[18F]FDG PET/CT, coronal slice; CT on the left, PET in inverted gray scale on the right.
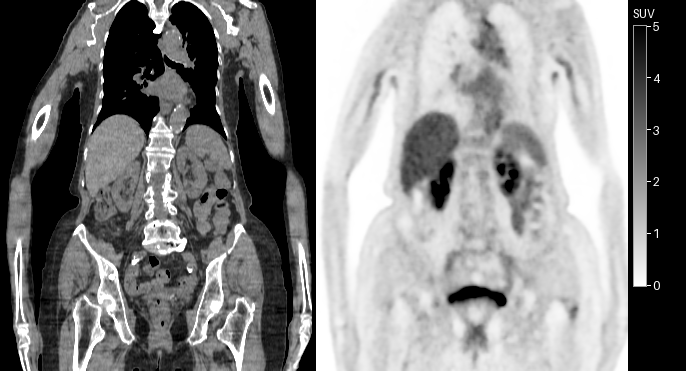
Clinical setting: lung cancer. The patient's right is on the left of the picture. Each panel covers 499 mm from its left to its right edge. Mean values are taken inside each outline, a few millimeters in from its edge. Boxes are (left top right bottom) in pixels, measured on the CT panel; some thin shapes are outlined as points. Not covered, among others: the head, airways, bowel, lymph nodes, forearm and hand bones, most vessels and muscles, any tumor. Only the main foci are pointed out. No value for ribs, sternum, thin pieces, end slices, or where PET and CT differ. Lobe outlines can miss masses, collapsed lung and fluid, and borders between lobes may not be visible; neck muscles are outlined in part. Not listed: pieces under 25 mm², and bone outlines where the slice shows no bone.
The plane lies in the middle of the trunk.
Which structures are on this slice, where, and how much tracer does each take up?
[{"structure": "left kidney", "location": "(176 146 206 198)", "uptake": "SUVmean about 4.1, above the liver"}, {"structure": "right kidney", "location": "(110 162 139 212)", "uptake": "over SUV 5, where the scale ends"}, {"structure": "liver", "location": "(85 114 143 196)", "uptake": "SUVmean about 3.3"}, {"structure": "left lower lobe", "location": "(183 79 225 138)", "uptake": "SUVmean about 0.9, well below the liver"}, {"structure": "right lower lobe", "location": "(93 62 157 134) and (148 49 163 80)", "uptake": "SUVmean about 0.8, well below the liver"}, {"structure": "left upper lobe", "location": "(169 2 217 83)", "uptake": "SUVmean about 0.7, well below the liver"}, {"structure": "right upper lobe", "location": "(103 0 158 78)", "uptake": "SUVmean about 0.5, well below the liver"}, {"structure": "spleen", "location": "(185 125 229 168)", "uptake": "SUVmean about 2.5, below the liver"}, {"structure": "left atrium", "location": "(154 76 181 97)", "uptake": "SUVmean about 2.8, below the liver"}, {"structure": "aorta", "location": "(169 105 187 131) and (163 32 180 52)", "uptake": "SUVmean about 2.8, below the liver"}, {"structure": "left iliac vein", "location": "(183 251 195 266)"}, {"structure": "pulmonary artery", "location": "(173 49 187 61)", "uptake": "SUVmean about 2.9, similar to the liver"}, {"structure": "left gluteus medius", "location": "(226 234 260 296)", "uptake": "SUVmean about 0.9"}, {"structure": "right gluteus medius", "location": "(59 237 88 301)", "uptake": "SUVmean about 0.9"}, {"structure": "left gluteus minimus", "location": "(221 266 231 296)"}, {"structure": "right gluteus minimus", "location": "(84 260 99 294)", "uptake": "SUVmean about 0.9"}, {"structure": "left iliacus", "location": "(204 234 232 261)", "uptake": "SUVmean about 0.9"}, {"structure": "left psoas", "location": "(174 167 185 210)"}, {"structure": "right iliacus", "location": "(87 234 120 265)", "uptake": "SUVmean about 0.9"}, {"structure": "right psoas", "location": "(129 172 142 226)", "uptake": "SUVmean about 0.8"}, {"structure": "left ilium, acetabulum and ischium", "location": "outline 238,223 242,225 244,231 234,247 223,258 220,266 220,287 223,300 217,312 207,320 203,340 191,345 186,339 193,330 196,321 197,309 205,287 205,271 213,258 224,253 232,245 235,238 235,225", "uptake": "SUVmean about 1.1"}, {"structure": "right ilium, acetabulum and ischium", "location": "outline 81,223 84,227 86,240 92,249 115,267 126,324 133,338 129,344 121,340 112,316 108,314 97,298 97,290 101,282 97,262 79,237 73,235 74,230", "uptake": "SUVmean about 1.1"}, {"structure": "sacrum", "location": "(157 246 179 254)"}, {"structure": "left femur", "location": "(217 297 253 370)", "uptake": "SUVmean about 0.5"}, {"structure": "right femur", "location": "(73 295 106 370)", "uptake": "SUVmean about 0.6"}, {"structure": "left humerus", "location": "(260 74 273 113)", "uptake": "SUVmean about 0.5"}, {"structure": "right humerus", "location": "(31 104 49 140)", "uptake": "SUVmean about 0.6"}, {"structure": "left scapula", "location": "outline 216,5 218,5 225,14 230,16 231,24 237,28 237,32 234,36 228,34 225,19 and (240 0 255 8)", "uptake": "SUVmean about 1.0"}, {"structure": "right scapula", "location": "outline 118,2 114,10 109,11 108,13 105,13 96,19 92,30 95,41 93,45 88,45 88,40 92,39 91,26 94,24 95,16 109,11 and (88 4 93 11)"}, {"structure": "vertebrae (parts of 9 levels)", "location": "(144 0 171 17) and (152 18 164 31) and (152 120 168 131) and (146 134 173 152) and (146 153 171 170) and (146 172 149 182) and (165 174 170 184) and (162 185 176 201) and (143 186 152 201) and (167 200 176 214) and (145 204 152 219) and (143 223 182 243)", "uptake": "SUVmean about 1.7"}, {"structure": "right ribs", "location": "(115 0 129 15) and (104 33 107 41) and (101 49 103 57) and (99 63 101 71) and (101 77 102 83) and (99 91 102 97) and (97 105 100 113) and (88 125 92 133) and (83 148 86 159)"}, {"structure": "left ribs", "location": "(172 0 177 4) and (183 0 210 18) and (214 30 218 38) and (217 44 220 54) and (218 58 220 64) and (217 72 219 78) and (215 88 218 96) and (216 105 219 115) and (224 128 227 136) and (230 151 232 161)"}]
Increased uptake in or close to the left kidney lies at (181 164 187 173) and (189 169 201 191); brightest of these: peak over SUV 5, where the scale ends. On PET there is increased uptake at (115 164 135 206), in or next to the right kidney (peak over SUV 5, where the scale ends).
There is also increased uptake at (133 287 189 305) (peak over SUV 5, where the scale ends).